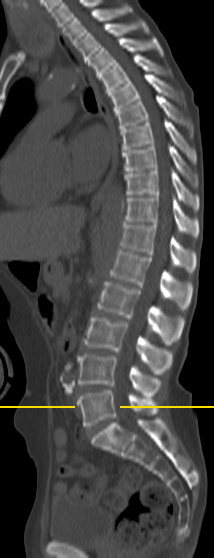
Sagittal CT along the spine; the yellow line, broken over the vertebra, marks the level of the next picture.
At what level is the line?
The slice is at L5.
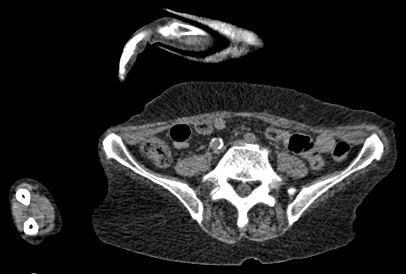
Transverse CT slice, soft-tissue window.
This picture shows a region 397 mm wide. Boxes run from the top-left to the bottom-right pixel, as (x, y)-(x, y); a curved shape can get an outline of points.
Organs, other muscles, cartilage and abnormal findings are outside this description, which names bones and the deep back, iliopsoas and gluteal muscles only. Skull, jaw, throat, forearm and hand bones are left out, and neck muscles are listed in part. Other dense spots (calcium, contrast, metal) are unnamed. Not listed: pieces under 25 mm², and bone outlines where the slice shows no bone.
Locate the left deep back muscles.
At (250, 208)-(285, 239).
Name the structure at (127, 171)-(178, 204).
Right gluteus medius.
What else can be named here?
Left psoas: (276, 152)-(305, 176)
Left ilium: outline (372, 134) (377, 135) (382, 143) (379, 157) (316, 196) (289, 224) (287, 208) (299, 192) (345, 171)
L5 vertebra: (204, 144)-(280, 227)
Right psoas: (176, 154)-(211, 174)
Left iliacus: (309, 175)-(328, 183)
Right ilium: outline (109, 134) (120, 137) (129, 156) (144, 171) (186, 184) (202, 203) (200, 224) (183, 201) (168, 188) (109, 156) (102, 143)
Right deep back muscles: (206, 201)-(235, 240)
Left gluteus medius: outline (364, 168) (368, 168) (365, 176) (335, 194) (325, 204) (309, 210) (316, 198) (353, 172)
Right iliacus: (159, 175)-(171, 177)
Sacrum: (289, 188)-(294, 194)